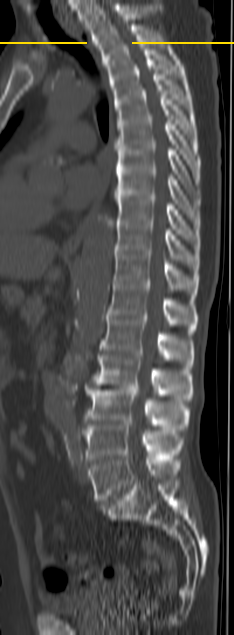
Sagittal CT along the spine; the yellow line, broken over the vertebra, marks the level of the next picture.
The line runs through the body of T2.
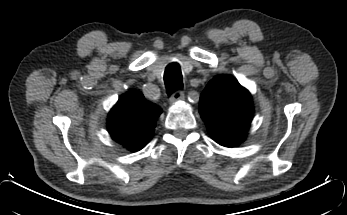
CT, axial slice, soft-tissue window.
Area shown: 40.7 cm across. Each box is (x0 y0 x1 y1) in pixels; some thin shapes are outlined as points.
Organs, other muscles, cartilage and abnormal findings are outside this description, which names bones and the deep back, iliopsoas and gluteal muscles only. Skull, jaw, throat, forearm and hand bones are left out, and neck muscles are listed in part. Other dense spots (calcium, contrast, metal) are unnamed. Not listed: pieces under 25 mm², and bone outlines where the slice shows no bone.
T2: (165 103 195 128) and (164 138 197 155). Part of T3 at (197 145 211 156) and (151 146 163 157) and (187 133 197 139) and (164 134 174 139) and (178 156 181 163). The left rib 1 is at (235 73 255 93). Left rib 2 at (251 116 261 131). Left rib 3: outline 204,137 230,149 250,146 256,146 256,148 247,155 233,157 213,151. Right rib 1 at (104 95 117 110). Right rib 2 at (99 130 111 145). The right rib 3 is at outline 153,142 148,155 131,162 120,160 120,158 136,153. The left clavicle is at (191 48 217 65). The right clavicle is at (129 52 155 70). Left scapula: outline 294,102 300,104 300,110 293,116 290,131 277,152 280,159 290,162 290,166 274,174 272,162 264,157 254,161 235,181 244,165 257,156 267,156 274,150 288,127 284,107. Right scapula at outline 56,115 69,118 67,138 80,157 86,160 100,158 118,165 127,173 127,180 97,162 83,167 82,182 71,180 67,175 76,169 77,161 66,146 61,130 53,122. Left paraspinal muscles at (185 146 210 167). Right paraspinal muscles: (150 146 175 168).